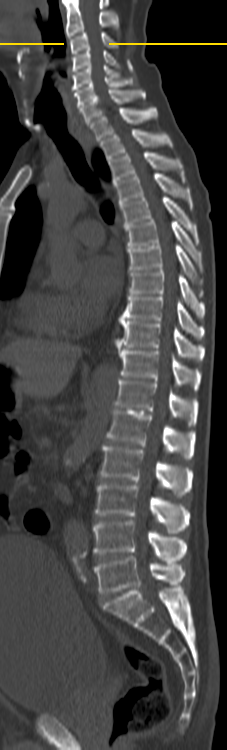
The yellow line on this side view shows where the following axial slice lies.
The line runs through the body of C3.
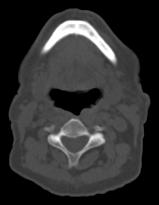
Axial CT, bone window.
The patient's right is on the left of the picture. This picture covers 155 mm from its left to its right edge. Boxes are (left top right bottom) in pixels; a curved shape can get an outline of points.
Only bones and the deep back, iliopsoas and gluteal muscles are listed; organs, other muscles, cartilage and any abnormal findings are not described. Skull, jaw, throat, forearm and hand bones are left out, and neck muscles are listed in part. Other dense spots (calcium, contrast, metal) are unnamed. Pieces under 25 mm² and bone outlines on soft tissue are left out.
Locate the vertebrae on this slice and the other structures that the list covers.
C3 vertebra: (45 119 104 166)